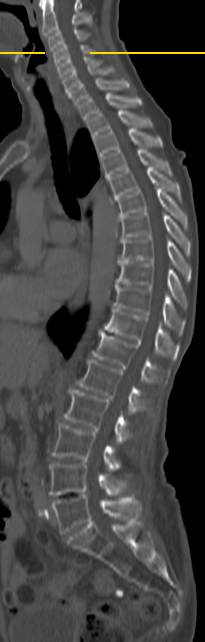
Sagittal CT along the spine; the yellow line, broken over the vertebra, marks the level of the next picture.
The slice is at C4.
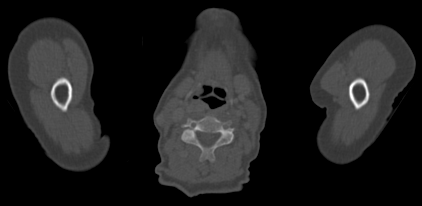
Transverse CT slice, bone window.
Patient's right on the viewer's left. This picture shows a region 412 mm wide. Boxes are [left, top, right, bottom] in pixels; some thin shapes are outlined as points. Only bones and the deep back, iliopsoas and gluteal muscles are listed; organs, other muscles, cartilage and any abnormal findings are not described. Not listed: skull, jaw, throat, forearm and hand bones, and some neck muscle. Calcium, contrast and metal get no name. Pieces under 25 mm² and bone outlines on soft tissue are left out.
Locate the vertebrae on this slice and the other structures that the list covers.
Labeled structures:
- C4 vertebra: [182, 116, 234, 161]
- Part of C5: [184, 130, 192, 133]
- Left humerus: [348, 77, 369, 110]
- Right humerus: [51, 77, 72, 112]